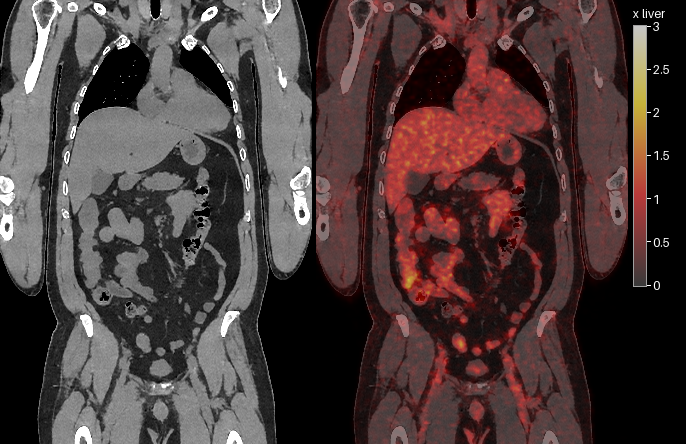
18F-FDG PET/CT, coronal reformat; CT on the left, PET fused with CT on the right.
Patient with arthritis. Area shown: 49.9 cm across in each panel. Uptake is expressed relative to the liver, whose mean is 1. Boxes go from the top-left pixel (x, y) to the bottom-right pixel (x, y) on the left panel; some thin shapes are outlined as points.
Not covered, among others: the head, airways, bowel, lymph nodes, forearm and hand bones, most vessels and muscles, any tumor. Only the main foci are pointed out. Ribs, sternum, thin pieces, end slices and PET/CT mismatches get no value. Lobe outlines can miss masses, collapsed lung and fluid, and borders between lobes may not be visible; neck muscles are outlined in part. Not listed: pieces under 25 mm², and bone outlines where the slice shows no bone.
The plane lies in the front part of the trunk.
Bladder (149, 360) to (171, 375): up to 1.2 x liver. The gallbladder is at (91, 170) to (112, 193), about 0.2 x liver. Liver, (68, 105) to (191, 213), here 1.0 times the whole liver's mean. The middle lobe of the right lung is at (79, 79) to (139, 119), about 0.2 x liver. Upper lobe of the left lung (180, 46) to (232, 104): about 0.1 x liver. Upper lobe of the right lung (93, 43) to (148, 85): about 0.2 x liver. Pancreas (136, 171) to (182, 190): about 0.5 x liver. Stomach with its contents (179, 134) to (206, 164) and (126, 175) to (139, 187): about 0.5 x liver. Left lobe of the thyroid (161, 0) to (169, 18): about 0.5 x liver. Right lobe of the thyroid, (140, 0) to (150, 18), about 0.4 x liver. The heart muscle is at (186, 91) to (229, 130), about 0.6 x liver. Right atrium (136, 81) to (161, 117): about 0.7 x liver. Left ventricle, (200, 99) to (225, 125), about 0.7 x liver. Right ventricle, (157, 80) to (206, 132), about 0.8 x liver. Aorta (151, 44) to (171, 89): about 0.8 x liver. The left external iliac or femoral artery is at (188, 355) to (198, 370). The right external iliac or femoral artery is at (118, 351) to (128, 367). The left external iliac or femoral vein is at (188, 365) to (199, 385), about 0.8 x liver. The right external iliac or femoral vein is at (117, 363) to (128, 387). Pulmonary artery (171, 69) to (192, 82): about 0.8 x liver. Right gluteus medius: (65, 348) to (70, 359). The left gluteus minimus is at (227, 325) to (234, 334). Right gluteus minimus: (80, 330) to (82, 335). Left iliopsoas muscle (197, 314) to (222, 393): about 0.2 x liver. Right iliopsoas muscle, (91, 325) to (118, 399), about 0.2 x liver. Left iliac bone (221, 310) to (238, 335): about 0.4 x liver. The left pubic bone near the pubic tubercle is at (161, 383) to (173, 388). The right iliac bone is at (79, 313) to (92, 337), about 0.5 x liver. Right pubic bone near the pubic tubercle at (149, 384) to (153, 387). Left clavicle, (203, 5) to (217, 18), about 0.2 x liver. Right clavicle at (93, 1) to (104, 13). Left femur (226, 428) to (242, 443): about 0.2 x liver. Right femur, (74, 424) to (92, 443), about 0.2 x liver. Left humerus, (290, 163) to (310, 189) and (261, 0) to (281, 29) and (274, 55) to (286, 90), about 0.1 x liver. Right humerus, outline (35, 0) (56, 0) (61, 6) (61, 10) (53, 16) (48, 26) (46, 44) (36, 80) (34, 81) (33, 89) (26, 97) (23, 79) (35, 52) (35, 41) (37, 40) (37, 25) (32, 14) (32, 3) and (0, 175) to (13, 190), about 0.2 x liver. Right scapula at (67, 0) to (76, 10). Right ribs at (115, 35) to (128, 48) and (103, 46) to (109, 54) and (93, 65) to (97, 74) and (80, 86) to (86, 95) and (74, 104) to (79, 114) and (70, 126) to (75, 138) and (63, 153) to (68, 163) and (63, 181) to (67, 194) and (62, 209) to (67, 217). The left ribs are at (182, 34) to (196, 49) and (202, 46) to (208, 53) and (218, 64) to (222, 72) and (227, 81) to (232, 90) and (232, 100) to (236, 112) and (236, 126) to (240, 137) and (240, 149) to (245, 159) and (246, 175) to (248, 189) and (246, 211) to (249, 217).